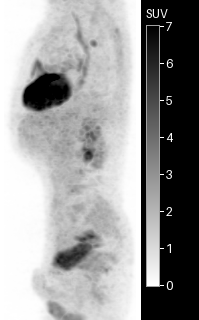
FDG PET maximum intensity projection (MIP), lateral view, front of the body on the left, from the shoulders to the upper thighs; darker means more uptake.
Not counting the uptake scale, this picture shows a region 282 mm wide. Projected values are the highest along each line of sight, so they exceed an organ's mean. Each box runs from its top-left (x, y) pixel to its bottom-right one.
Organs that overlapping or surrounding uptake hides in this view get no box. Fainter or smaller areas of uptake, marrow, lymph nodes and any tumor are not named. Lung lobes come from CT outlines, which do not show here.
Heart (21, 58) to (85, 114): peak above the display maximum of SUV 7. Bladder, (51, 242) to (93, 275), SUV up to 6.3 here. The kidney region is at (71, 119) to (107, 174), SUV up to 6.3 here.
A focus of increased uptake lies at the level of the chest, at (89, 40) to (97, 47); SUV up to 4.1 here. An area of increased uptake lies at the level of the chest, covering (74, 17) to (89, 75); SUV up to 3.7 here.
Further areas of uptake project over the abdomen or pelvis at (76, 230) to (96, 242); SUV up to 5.6 here.